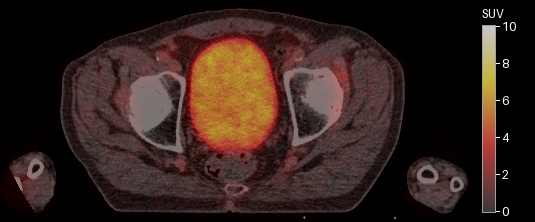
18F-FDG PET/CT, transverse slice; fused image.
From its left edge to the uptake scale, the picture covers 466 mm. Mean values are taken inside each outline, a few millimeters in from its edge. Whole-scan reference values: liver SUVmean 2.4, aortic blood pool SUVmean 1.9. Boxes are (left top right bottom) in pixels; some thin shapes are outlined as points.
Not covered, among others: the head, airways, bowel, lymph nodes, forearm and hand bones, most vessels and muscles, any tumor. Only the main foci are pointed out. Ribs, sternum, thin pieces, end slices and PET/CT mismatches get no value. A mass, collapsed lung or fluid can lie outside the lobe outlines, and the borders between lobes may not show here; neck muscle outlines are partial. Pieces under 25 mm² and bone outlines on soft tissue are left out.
Pelvis.
| Structure | Location | Uptake |
|---|---|---|
| bladder | (190 39 276 140) | SUV up to 6.9 here |
| left external iliac or femoral artery | (293 48 304 61) | - |
| right external iliac or femoral artery | (156 51 167 62) | - |
| left external iliac or femoral vein | (282 57 294 70) | - |
| right external iliac or femoral vein | (165 59 181 71) | - |
| left gluteus maximus | outline 381,119 386,122 383,142 354,184 340,192 309,198 271,199 264,195 265,189 278,180 303,173 351,148 | mean SUV 0.5 |
| right gluteus maximus | (85 136 210 198) | mean SUV 0.5 |
| left gluteus medius | outline 373,66 380,66 387,80 380,119 363,138 328,150 325,145 343,136 364,108 368,98 368,77 | mean SUV 0.7 |
| right gluteus medius | outline 85,72 93,76 93,110 123,142 120,144 99,141 82,124 76,105 76,85 | mean SUV 0.7 |
| left gluteus minimus | outline 358,62 363,63 366,74 363,101 347,124 327,138 328,131 350,98 355,79 353,68 | mean SUV 0.7 |
| right gluteus minimus | outline 105,76 110,79 110,104 129,123 132,131 122,130 99,110 99,89 | mean SUV 0.7 |
| left iliopsoas muscle | (302 40 347 67) | mean SUV 0.8 |
| right iliopsoas muscle | (121 48 160 73) | mean SUV 0.8 |
| left iliac bone and acetabulum | (284 66 343 145) | mean SUV 0.6 |
| right iliac bone and acetabulum | (130 71 184 152) | mean SUV 0.3 |
| coccyx or lowest sacrum | (224 183 247 195) | - |
| right femur | (131 88 161 118) | mean SUV 0.3 |